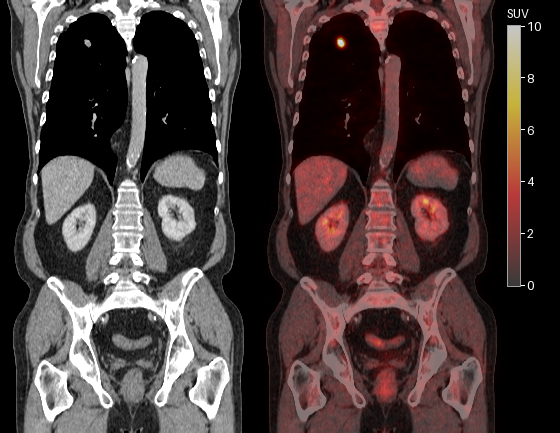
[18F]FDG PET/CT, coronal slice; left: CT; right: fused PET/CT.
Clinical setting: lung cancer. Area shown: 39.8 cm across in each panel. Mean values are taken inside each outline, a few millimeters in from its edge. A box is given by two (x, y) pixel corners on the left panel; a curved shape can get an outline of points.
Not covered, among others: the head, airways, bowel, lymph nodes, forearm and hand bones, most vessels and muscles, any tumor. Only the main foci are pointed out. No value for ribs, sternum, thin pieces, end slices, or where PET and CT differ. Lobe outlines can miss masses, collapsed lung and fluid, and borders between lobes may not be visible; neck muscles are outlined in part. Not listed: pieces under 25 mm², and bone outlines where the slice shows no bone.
The plane lies in the back part of the trunk.
Left kidney, (158, 195)-(194, 239), SUVmean 2.8, above the liver. The right kidney is at (62, 202)-(95, 250), SUVmean 2.8, above the liver. The liver is at (41, 156)-(93, 224), SUVmean 2.1. Left lower lobe, (141, 66)-(216, 179), SUVmean 0.3, well below the liver. Right lower lobe (38, 69)-(126, 183): SUVmean 0.4, well below the liver. Left upper lobe, (134, 11)-(201, 66), SUVmean 0.3, well below the liver. Right upper lobe (49, 13)-(125, 96): SUVmean 0.4, well below the liver. Spleen (153, 154)-(204, 190): SUVmean 1.6, below the liver. The aorta is at (126, 56)-(147, 166), SUVmean 1.3, below the liver. Left gluteus medius (186, 277)-(229, 351): SUVmean 1.0. Right gluteus medius (27, 285)-(61, 366): SUVmean 0.9. The left gluteus minimus is at outline (186, 324) (191, 328) (192, 335) (205, 352) (203, 357) (193, 348) (186, 331), SUVmean 1.3. Right gluteus minimus, outline (66, 317) (72, 322) (72, 340) (70, 341) (68, 353) (62, 359) (47, 361) (47, 358) (56, 354) (63, 344), SUVmean 1.1. The left psoas is at (142, 212)-(164, 269), SUVmean 1.2. Left iliacus: (165, 281)-(176, 293). The right psoas is at (87, 212)-(111, 278), SUVmean 1.1. Right iliacus: (68, 283)-(86, 301). Left ilium, acetabulum and ischium outline (190, 268) (197, 268) (201, 272) (201, 275) (192, 283) (187, 292) (181, 309) (182, 325) (191, 345) (192, 357) (172, 382) (166, 396) (166, 402) (162, 406) (157, 406) (154, 402) (154, 396) (163, 385) (165, 366) (167, 365) (167, 352) (171, 338) (168, 326) (165, 323) (163, 309) (167, 303) (167, 298) (168, 300) (175, 300) (178, 297) (181, 290) (181, 277): SUVmean 1.3. Right ilium, acetabulum and ischium outline (51, 276) (56, 277) (62, 283) (68, 297) (75, 306) (84, 306) (87, 302) (91, 313) (89, 315) (91, 329) (87, 334) (87, 338) (98, 369) (98, 380) (103, 391) (111, 399) (111, 404) (108, 408) (102, 406) (92, 384) (81, 376) (79, 369) (71, 361) (73, 319) (57, 292) (48, 286) (47, 279): SUVmean 1.3. Sacrum, (90, 289)-(163, 320), SUVmean 2.1. Left femur, (189, 356)-(228, 419), SUVmean 0.9. The right femur is at (34, 360)-(72, 421), SUVmean 1.0. The right humerus is at (31, 0)-(37, 3). Left scapula outline (201, 0) (217, 0) (218, 2) (220, 38) (217, 54) (219, 64) (219, 80) (217, 83) (215, 83) (215, 79) (217, 78) (218, 66) (214, 39) (206, 13) (201, 5): SUVmean 1.5. Right scapula, outline (38, 0) (64, 0) (64, 1) (62, 2) (61, 5) (53, 5) (51, 6) (47, 14) (45, 15) (45, 18) (42, 22) (42, 25) (41, 26) (41, 29) (40, 30) (40, 35) (39, 36) (39, 44) (38, 45) (38, 50) (37, 51) (37, 78) (39, 81) (39, 85) (36, 85) (35, 83) (35, 71) (36, 70) (36, 67) (37, 66) (37, 41) (38, 40) (38, 19) (37, 18) (37, 15) (32, 6) (32, 4) (33, 4) (34, 2) (37, 2), SUVmean 1.2. Vertebrae (parts of 10 levels) (108, 0)-(116, 3) and (130, 0)-(138, 3) and outline (139, 0) (142, 0) (144, 5) (139, 6) (131, 13) (133, 18) (118, 18) (116, 20) (115, 13) (102, 6) (102, 2) (109, 2) (110, 4) (111, 2) (116, 2) (115, 6) (121, 13) (126, 15) (132, 6) (132, 2) (138, 2) and (117, 21)-(134, 35) and (122, 36)-(133, 48) and (120, 178)-(134, 185) and (115, 187)-(140, 207) and (112, 210)-(142, 230) and (113, 232)-(141, 250) and (109, 253)-(119, 263) and (132, 253)-(142, 265) and (132, 272)-(149, 282) and (104, 274)-(117, 284) and (116, 279)-(133, 288): SUVmean 2.5. Right ribs at (92, 4)-(101, 10) and (66, 17)-(75, 21) and (111, 19)-(114, 25) and (55, 26)-(62, 31) and (51, 36)-(56, 44) and (49, 51)-(55, 61) and (45, 69)-(51, 80) and (43, 92)-(48, 102) and (40, 112)-(45, 125) and (36, 139)-(39, 153) and (33, 172)-(36, 183) and (36, 210)-(39, 215). The left ribs are at (145, 0)-(157, 6) and (173, 11)-(182, 18) and (135, 17)-(139, 23) and (188, 21)-(194, 27) and (195, 32)-(201, 40) and (200, 49)-(205, 57) and (204, 67)-(210, 78) and (209, 90)-(213, 100) and (212, 112)-(214, 125) and (215, 139)-(219, 151) and (218, 172)-(222, 183) and (214, 206)-(217, 213).
On PET there is increased uptake at (168, 199)-(175, 205) and (176, 204)-(183, 213), in or next to the left kidney (brightest of these: peak SUV 6.6 in this picture). On PET there is increased uptake at (69, 219)-(73, 224), (74, 225)-(83, 235) and (83, 210)-(88, 216), in or next to the right kidney (brightest of these: peak SUV 5.4 in this picture).
A focus of increased uptake lies in the right lung field, in or next to the right upper lobe, at (83, 37)-(92, 48); peak above SUV 10, the top of the scale.